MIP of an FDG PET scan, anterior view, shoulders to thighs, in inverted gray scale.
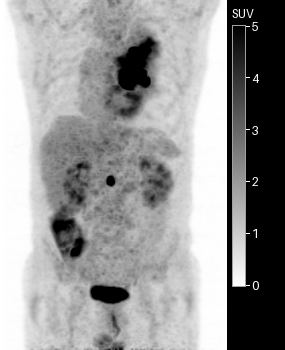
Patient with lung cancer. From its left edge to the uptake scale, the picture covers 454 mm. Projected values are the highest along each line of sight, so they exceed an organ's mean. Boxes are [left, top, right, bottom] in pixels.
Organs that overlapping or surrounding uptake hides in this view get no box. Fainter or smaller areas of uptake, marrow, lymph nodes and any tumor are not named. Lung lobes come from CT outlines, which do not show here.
Heart, [77, 63, 149, 124], peak over SUV 5, where the scale ends. Liver [38, 115, 135, 212]: projected value about SUV 2.3. Spleen, [134, 133, 180, 159], projected value about SUV 1.9. Left kidney, [133, 151, 174, 210], peak SUV 4.5 in this picture. Right kidney, [55, 151, 94, 210], peak over SUV 5, where the scale ends. Urinary bladder, [88, 283, 130, 306], peak over SUV 5, where the scale ends.
An area of increased uptake lies in the chest, left of the midline, covering [112, 34, 159, 90]; peak over SUV 5, where the scale ends.
Further areas of uptake project over the abdomen or pelvis at [51, 217, 74, 242], [69, 236, 84, 257] and [105, 175, 115, 186]; brightest of these: peak over SUV 5, where the scale ends.